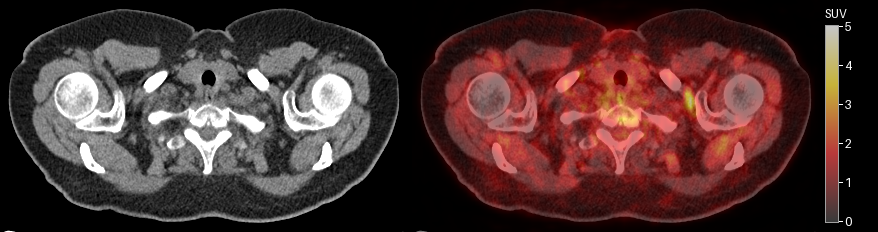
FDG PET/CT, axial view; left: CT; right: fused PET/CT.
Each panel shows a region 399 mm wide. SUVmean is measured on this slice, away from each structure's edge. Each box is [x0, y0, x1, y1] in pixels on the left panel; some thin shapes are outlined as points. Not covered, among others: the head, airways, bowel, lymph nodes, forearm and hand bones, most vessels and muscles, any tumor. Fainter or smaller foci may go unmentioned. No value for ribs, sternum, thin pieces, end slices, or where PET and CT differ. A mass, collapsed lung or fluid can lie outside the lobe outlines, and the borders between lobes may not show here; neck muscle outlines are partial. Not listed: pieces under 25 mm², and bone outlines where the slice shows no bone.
Lower neck and top of the chest.
Anatomy and uptake:
- Left thyroid lobe: [208, 63, 226, 89]
- Right thyroid lobe: [189, 62, 207, 86]; SUVmean 1.6
- Left deep back muscles: [215, 145, 240, 172]; SUVmean 1.0
- Right deep back muscles: [172, 145, 199, 169]; SUVmean 1.1
- Right clavicle: [145, 71, 166, 93]
- Left humerus: [311, 74, 351, 116]; SUVmean 0.6
- Right humerus: [54, 72, 98, 121]; SUVmean 0.6
- Left scapula: [284, 96, 340, 130] and [314, 142, 332, 169]; SUVmean 1.3
- Right scapula: [72, 94, 124, 131] and [80, 142, 103, 172]; SUVmean 1.1
- Vertebrae (parts of two levels): [190, 105, 226, 126] and outline 186,130 206,142 214,140 224,131 231,133 215,148 208,173 204,172 203,154 187,138 184,133 and [167, 136, 183, 149]; SUVmean 2.4
- Right rib: [149, 111, 171, 122]
- Left rib: [235, 115, 264, 132]